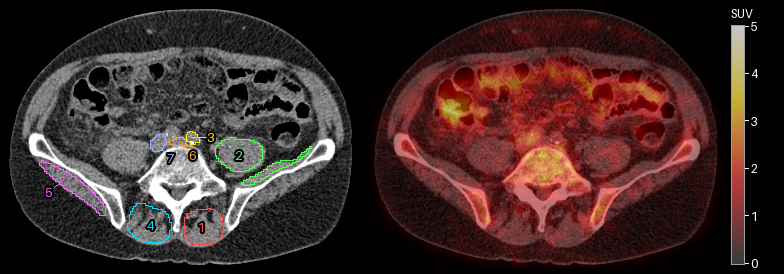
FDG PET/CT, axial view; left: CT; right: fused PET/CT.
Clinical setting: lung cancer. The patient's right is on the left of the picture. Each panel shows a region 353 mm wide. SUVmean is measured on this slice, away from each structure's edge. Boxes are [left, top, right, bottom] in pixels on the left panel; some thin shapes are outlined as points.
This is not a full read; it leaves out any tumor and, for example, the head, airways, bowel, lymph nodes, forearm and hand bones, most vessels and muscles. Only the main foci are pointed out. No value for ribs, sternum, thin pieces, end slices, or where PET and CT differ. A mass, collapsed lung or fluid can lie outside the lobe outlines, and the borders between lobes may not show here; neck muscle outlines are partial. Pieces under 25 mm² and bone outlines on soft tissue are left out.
Pelvis.
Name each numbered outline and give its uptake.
1: left deep back muscles, SUVmean about 0.9
2: left psoas and iliacus, SUVmean about 1.0
3: left common iliac artery
4: right deep back muscles, SUVmean about 0.8
5: right gluteus medius, SUVmean about 0.8
6: left common iliac vein
7: right common iliac vein, SUVmean about 2.1
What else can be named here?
Right common iliac artery: [164, 125, 179, 138]
Left gluteus medius: outline 317,162 322,162 323,167 314,178 287,191 252,215 244,216 247,203 258,192 281,177; SUVmean about 0.8
Right psoas: [104, 137, 146, 170]; SUVmean about 0.9
Right iliacus: outline 58,154 94,166 108,177 108,184 89,178 78,168 59,158; SUVmean about 0.7
Left ilium: outline 326,137 334,143 334,151 328,159 273,179 255,191 243,205 237,224 227,230 227,211 236,188 260,185 273,174 296,166; SUVmean about 1.9
Right ilium: outline 32,132 40,132 59,159 98,185 119,191 125,217 122,227 112,224 106,203 83,179 62,165 33,155 29,148; SUVmean about 1.8
Vertebra: [138, 146, 225, 230]; SUVmean about 2.4